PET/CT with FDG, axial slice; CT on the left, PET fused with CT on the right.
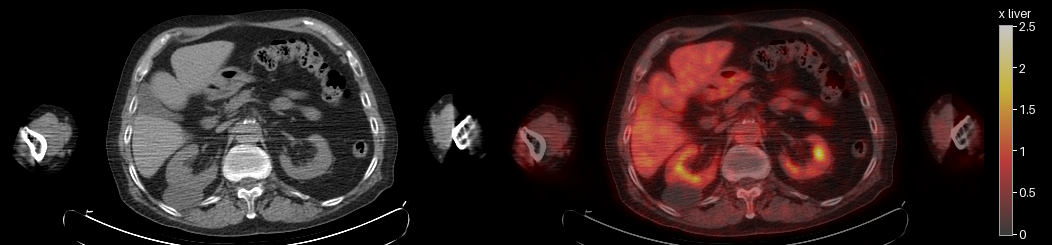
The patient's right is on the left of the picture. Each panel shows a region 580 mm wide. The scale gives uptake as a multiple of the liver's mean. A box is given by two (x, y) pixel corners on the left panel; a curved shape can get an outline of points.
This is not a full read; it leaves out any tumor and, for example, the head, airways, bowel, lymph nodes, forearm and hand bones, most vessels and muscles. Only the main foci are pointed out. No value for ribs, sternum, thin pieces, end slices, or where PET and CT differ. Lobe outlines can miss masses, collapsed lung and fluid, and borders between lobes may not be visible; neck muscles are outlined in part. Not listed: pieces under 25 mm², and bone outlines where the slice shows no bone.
Abdominal level.
Left adrenal gland: (271, 122)-(278, 125). Gallbladder, (138, 85)-(170, 118), mean uptake 0.9 times the liver's. The left kidney is at (279, 135)-(331, 179), mean uptake 1.0 times the liver's. Right kidney, (166, 144)-(216, 187), mean uptake 1.1 times the liver's. Liver (148, 40)-(234, 109) and (133, 113)-(191, 177): here 0.9 times the whole liver's mean. The pancreas is at (226, 90)-(251, 109). Stomach (210, 67)-(255, 98): mean uptake 0.9 times the liver's. The aorta is at (234, 119)-(261, 141), mean uptake 0.7 times the liver's. Inferior vena cava: (216, 123)-(226, 131). The portal and splenic vein is at (235, 98)-(255, 108). Left deep back muscles (257, 194)-(313, 220): mean uptake 0.3 times the liver's. Right deep back muscles (190, 200)-(245, 225): mean uptake 0.4 times the liver's. Left humerus (452, 119)-(472, 147): mean uptake 0.1 times the liver's. Right humerus, (22, 128)-(46, 159), mean uptake 0.1 times the liver's. Vertebrae (parts of two levels): (230, 145)-(262, 153) and (224, 164)-(270, 181) and (238, 188)-(261, 218). Right ribs: (129, 96)-(136, 112) and (124, 126)-(130, 142) and (129, 165)-(142, 189) and (201, 197)-(218, 204) and (160, 204)-(178, 215). Left ribs at (354, 68)-(361, 73) and (361, 93)-(369, 106) and (370, 118)-(377, 132) and (365, 158)-(376, 177) and (293, 192)-(308, 198) and (322, 197)-(343, 205).